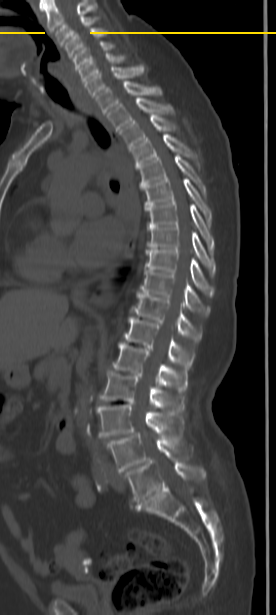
Sagittal CT along the spine; the yellow line, broken over the vertebra, marks the level of the next picture.
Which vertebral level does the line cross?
The line crosses the C3 vertebral body.
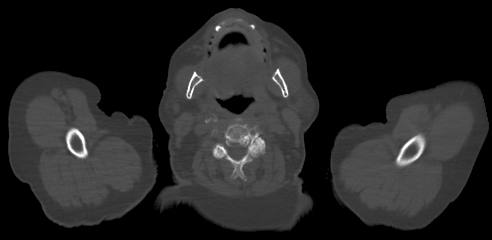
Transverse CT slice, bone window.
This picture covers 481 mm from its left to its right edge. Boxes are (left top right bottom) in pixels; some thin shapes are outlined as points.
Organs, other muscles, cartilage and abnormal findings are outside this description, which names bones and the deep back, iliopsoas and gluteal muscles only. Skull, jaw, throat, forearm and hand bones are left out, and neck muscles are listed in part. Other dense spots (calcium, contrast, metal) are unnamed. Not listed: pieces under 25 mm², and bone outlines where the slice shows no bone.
C3 at (224 125 264 155). Part of C4: (227 153 254 178) and (213 144 226 157). Left humerus at (396 133 426 166). Right humerus: (65 127 87 158).